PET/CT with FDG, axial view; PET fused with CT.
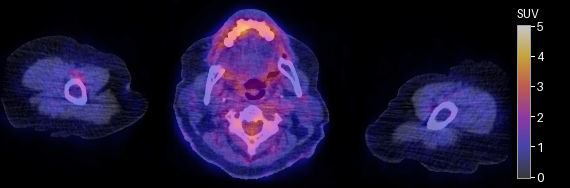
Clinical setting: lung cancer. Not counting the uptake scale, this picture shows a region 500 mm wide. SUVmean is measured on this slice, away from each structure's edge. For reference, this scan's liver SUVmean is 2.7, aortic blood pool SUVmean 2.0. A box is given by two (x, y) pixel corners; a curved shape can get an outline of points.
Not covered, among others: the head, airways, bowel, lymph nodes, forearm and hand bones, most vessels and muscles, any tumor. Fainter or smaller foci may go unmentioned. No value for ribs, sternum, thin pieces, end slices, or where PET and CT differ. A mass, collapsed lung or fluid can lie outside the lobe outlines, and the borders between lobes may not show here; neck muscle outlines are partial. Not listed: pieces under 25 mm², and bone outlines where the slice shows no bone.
Level of the upper cervical spine.
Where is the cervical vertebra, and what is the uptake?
Outline (249, 106) (259, 109) (264, 120) (274, 121) (274, 114) (280, 118) (277, 130) (261, 140) (251, 154) (248, 143) (231, 130) (226, 117) (233, 111) (236, 112) (233, 116) (239, 118) (240, 112); SUVmean about 2.0.
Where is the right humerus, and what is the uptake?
At (64, 78)-(86, 104); SUVmean about 1.3.
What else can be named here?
Left humerus: (427, 101)-(457, 129); SUVmean about 1.0